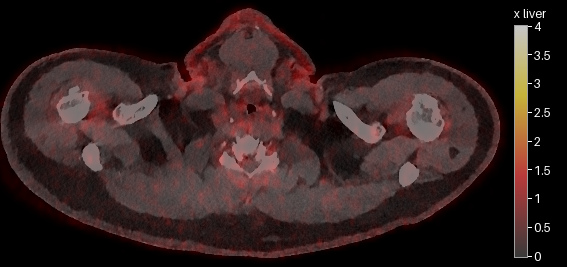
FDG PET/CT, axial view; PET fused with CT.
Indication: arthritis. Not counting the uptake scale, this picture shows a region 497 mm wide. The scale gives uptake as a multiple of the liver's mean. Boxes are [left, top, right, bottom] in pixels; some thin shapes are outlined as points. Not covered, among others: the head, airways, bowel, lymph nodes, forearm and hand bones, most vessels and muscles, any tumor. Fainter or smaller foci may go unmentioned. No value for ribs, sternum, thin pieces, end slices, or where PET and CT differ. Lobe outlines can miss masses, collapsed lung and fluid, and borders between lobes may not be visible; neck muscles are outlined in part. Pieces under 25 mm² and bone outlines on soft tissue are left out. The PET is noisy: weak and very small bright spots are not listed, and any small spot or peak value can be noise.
Level of the middle cervical spine.
The left deep back muscles (part) are at [258, 171, 279, 193], mean uptake 0.6 times the liver's. The right deep back muscles (part) are at [217, 175, 227, 187]. Left clavicle outline 330,97 346,104 364,127 380,125 383,128 380,138 367,141 351,129 333,109: mean uptake 0.3 times the liver's. Right clavicle, [113, 88, 163, 123], mean uptake 0.2 times the liver's. Left humerus, [404, 93, 446, 144], mean uptake 0.2 times the liver's. Right humerus, [55, 79, 94, 126], mean uptake 0.2 times the liver's. Left scapula [398, 163, 417, 189]: mean uptake 0.3 times the liver's. Right scapula [84, 144, 105, 173]: mean uptake 0.3 times the liver's. Cervical vertebrae (parts of two levels) [238, 136, 257, 149] and outline 236,137 238,146 247,154 255,150 259,142 264,147 272,144 264,153 271,156 278,150 275,156 280,164 277,169 261,170 249,182 240,170 222,166 224,154 235,155 232,140: mean uptake 0.4 times the liver's.